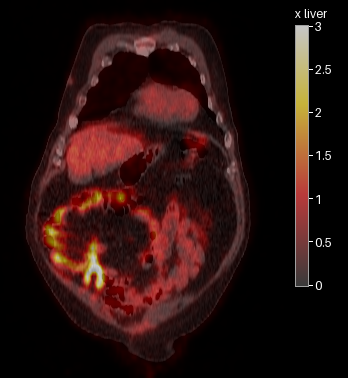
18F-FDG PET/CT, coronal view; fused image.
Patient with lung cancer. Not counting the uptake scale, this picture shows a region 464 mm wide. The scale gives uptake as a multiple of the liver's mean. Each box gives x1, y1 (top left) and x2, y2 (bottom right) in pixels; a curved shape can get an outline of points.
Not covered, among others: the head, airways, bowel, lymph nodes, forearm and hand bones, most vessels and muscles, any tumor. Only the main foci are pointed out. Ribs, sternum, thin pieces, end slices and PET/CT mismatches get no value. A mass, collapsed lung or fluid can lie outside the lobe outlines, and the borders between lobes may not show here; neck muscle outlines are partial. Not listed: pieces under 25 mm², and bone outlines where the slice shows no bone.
The plane lies in the front part of the trunk.
Liver x1=66 y1=125 x2=143 y2=183: mean uptake on this slice 1.0 times the whole liver's mean. The right middle lobe is at x1=78 y1=81 x2=139 y2=124, mean uptake 0.2 times the liver's. Left upper lobe outline 156,50 169,50 170,53 179,53 180,56 188,59 189,65 199,75 200,83 206,94 206,105 213,112 215,118 209,115 206,106 203,105 199,97 187,90 186,86 179,86 178,83 166,83 165,80 156,80 153,77 149,56 151,53 155,53: mean uptake 0.2 times the liver's. Right upper lobe, x1=96 y1=53 x2=148 y2=86, mean uptake 0.2 times the liver's. Stomach, x1=119 y1=144 x2=165 y2=186, mean uptake 0.4 times the liver's. The myocardium is at x1=167 y1=91 x2=198 y2=124. Left ventricle x1=174 y1=97 x2=192 y2=118: mean uptake 0.7 times the liver's. The right ventricle is at x1=135 y1=84 x2=176 y2=124, mean uptake 0.7 times the liver's. Sternum at x1=134 y1=37 x2=154 y2=55. Right ribs at x1=92 y1=78 x2=96 y2=83 and x1=79 y1=97 x2=85 y2=102 and x1=70 y1=119 x2=76 y2=127. Left ribs: x1=189 y1=59 x2=195 y2=65 and x1=201 y1=75 x2=204 y2=83 and x1=208 y1=97 x2=211 y2=108 and x1=217 y1=116 x2=221 y2=121 and x1=225 y1=131 x2=230 y2=146.
There is also increased uptake at x1=85 y1=244 x2=103 y2=286, x1=55 y1=253 x2=66 y2=261, x1=47 y1=228 x2=55 y2=233, x1=56 y1=209 x2=61 y2=218 and x1=51 y1=241 x2=54 y2=243 (highest among them: peak above 3 times the liver's mean, the top of the scale), outside the named organs.